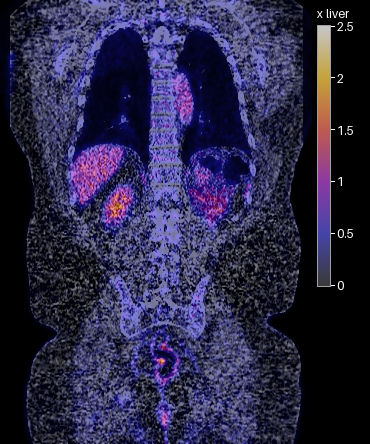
18F-FDG PET/CT, coronal slice; fused image.
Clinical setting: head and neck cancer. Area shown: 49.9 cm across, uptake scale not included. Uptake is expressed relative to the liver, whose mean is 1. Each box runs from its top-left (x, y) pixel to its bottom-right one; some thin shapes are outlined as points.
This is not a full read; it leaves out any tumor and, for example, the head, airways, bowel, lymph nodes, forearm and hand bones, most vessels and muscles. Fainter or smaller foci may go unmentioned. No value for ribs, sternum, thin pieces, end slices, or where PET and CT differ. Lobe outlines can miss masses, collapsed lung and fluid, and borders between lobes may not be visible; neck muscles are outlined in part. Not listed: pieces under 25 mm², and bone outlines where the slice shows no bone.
The plane lies in the back part of the trunk.
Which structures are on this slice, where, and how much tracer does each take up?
Right kidney, (101, 185) to (132, 223), mean uptake 1.2 times the liver's. The liver is at (74, 145) to (120, 203), mean uptake on this slice 1.0 times the whole liver's mean. Left lower lobe (178, 44) to (249, 165): mean uptake 0.2 times the liver's. Right lower lobe (73, 62) to (148, 170): mean uptake 0.2 times the liver's. Left upper lobe at (184, 31) to (220, 53). Right upper lobe, (91, 29) to (145, 80), mean uptake 0.2 times the liver's. Spleen: (194, 166) to (207, 185). Aorta, (173, 73) to (192, 128), mean uptake 0.8 times the liver's. Left deep back muscles (169, 230) to (206, 288) and (165, 0) to (185, 30): mean uptake 0.2 times the liver's. Right deep back muscles (123, 243) to (156, 289) and (138, 0) to (159, 28): mean uptake 0.3 times the liver's. Left gluteus maximus, (193, 302) to (253, 442), mean uptake 0.2 times the liver's. The right gluteus maximus is at (73, 311) to (132, 443), mean uptake 0.2 times the liver's. The left gluteus medius is at (205, 283) to (220, 313), mean uptake 0.1 times the liver's. Right gluteus medius, (99, 283) to (120, 329), mean uptake 0.2 times the liver's. Right psoas: (144, 190) to (148, 201). Left ilium (189, 275) to (208, 336): mean uptake 0.5 times the liver's. Right ilium (110, 275) to (136, 337): mean uptake 0.5 times the liver's. Right ischium at (124, 391) to (129, 398). Sacrum (136, 297) to (189, 333): mean uptake 0.3 times the liver's. Left scapula, outline (244, 25) (248, 28) (253, 49) (263, 59) (265, 67) (263, 83) (260, 81) (257, 63) (251, 49) (250, 37) and outline (229, 0) (241, 0) (233, 9) (235, 17) (240, 21) (236, 20) (228, 9) (217, 5) (216, 3) (211, 3) and (205, 3) to (209, 5), mean uptake 0.4 times the liver's. The right scapula is at outline (82, 0) (103, 1) (104, 3) (107, 3) (107, 5) (95, 9) (88, 16) (86, 21) (79, 26) (75, 34) (72, 50) (68, 54) (61, 75) (58, 78) (55, 66) (57, 56) (65, 48) (71, 46) (74, 32) (78, 26) (87, 18) (90, 11) (87, 4), mean uptake 0.4 times the liver's. Vertebrae (parts of 17 levels), (159, 0) to (163, 6) and (160, 13) to (163, 21) and (142, 22) to (146, 28) and (154, 26) to (168, 36) and (165, 35) to (176, 43) and (150, 37) to (159, 43) and (152, 50) to (172, 65) and (154, 69) to (172, 81) and (152, 84) to (172, 97) and (151, 100) to (172, 113) and (151, 116) to (173, 129) and (152, 132) to (175, 147) and (152, 149) to (176, 165) and (152, 167) to (179, 185) and (152, 186) to (178, 200) and (143, 208) to (183, 239) and (173, 229) to (178, 241) and (150, 230) to (154, 241) and (154, 240) to (167, 255) and (149, 254) to (152, 260) and (174, 255) to (177, 260) and (158, 264) to (167, 274) and (155, 280) to (167, 291), mean uptake 0.5 times the liver's. Right ribs: outline (129, 21) (136, 21) (137, 25) (126, 25) (125, 27) (112, 28) (106, 33) (102, 33) (107, 26) (112, 25) (113, 23) (124, 23) and (143, 37) to (147, 41) and (91, 42) to (98, 52) and (147, 50) to (152, 56) and (87, 59) to (92, 68) and (82, 76) to (89, 85) and (79, 95) to (84, 105) and (77, 116) to (82, 129) and (69, 147) to (73, 156) and (68, 171) to (72, 179) and (71, 195) to (74, 203). Left ribs: (191, 19) to (209, 25) and (177, 37) to (183, 41) and (217, 37) to (227, 47) and (171, 50) to (176, 56) and (227, 56) to (234, 65) and (172, 63) to (174, 69) and (234, 73) to (240, 84) and (238, 92) to (243, 102) and (240, 110) to (246, 122) and (247, 135) to (253, 146) and (250, 164) to (254, 175) and (246, 193) to (250, 203) and (233, 215) to (237, 220).